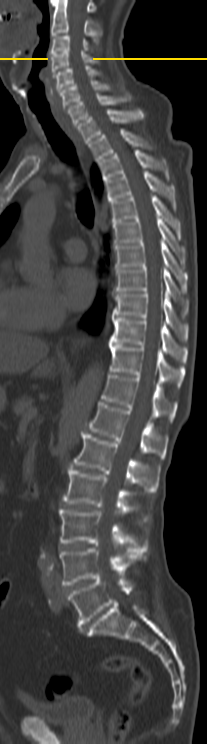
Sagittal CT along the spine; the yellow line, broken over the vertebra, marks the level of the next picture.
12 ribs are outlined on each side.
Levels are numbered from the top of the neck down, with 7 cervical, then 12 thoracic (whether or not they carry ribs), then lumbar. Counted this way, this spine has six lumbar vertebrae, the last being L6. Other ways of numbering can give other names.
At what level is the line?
The line runs through the body of C4.
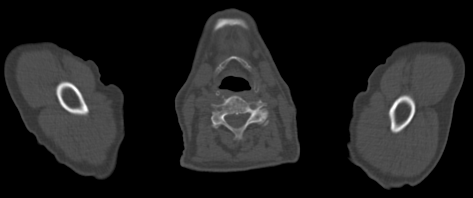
Transverse CT slice, bone window.
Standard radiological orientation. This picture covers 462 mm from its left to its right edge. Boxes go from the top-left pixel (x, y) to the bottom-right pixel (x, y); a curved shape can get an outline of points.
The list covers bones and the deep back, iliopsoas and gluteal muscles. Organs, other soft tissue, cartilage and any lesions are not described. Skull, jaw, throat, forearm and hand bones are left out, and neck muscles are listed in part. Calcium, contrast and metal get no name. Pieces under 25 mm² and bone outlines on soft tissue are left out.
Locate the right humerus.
At (55, 80) to (88, 115).
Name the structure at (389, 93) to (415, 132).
Left humerus.
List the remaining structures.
C4 vertebra: (211, 96) to (267, 138)